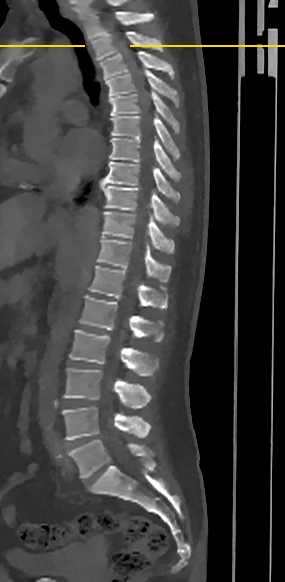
The yellow line on this side view shows where the following axial slice lies.
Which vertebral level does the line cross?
The line crosses the T2 vertebral body.
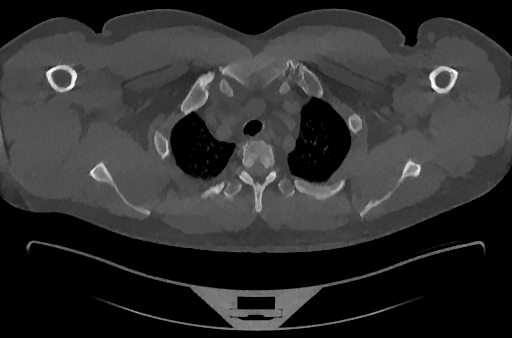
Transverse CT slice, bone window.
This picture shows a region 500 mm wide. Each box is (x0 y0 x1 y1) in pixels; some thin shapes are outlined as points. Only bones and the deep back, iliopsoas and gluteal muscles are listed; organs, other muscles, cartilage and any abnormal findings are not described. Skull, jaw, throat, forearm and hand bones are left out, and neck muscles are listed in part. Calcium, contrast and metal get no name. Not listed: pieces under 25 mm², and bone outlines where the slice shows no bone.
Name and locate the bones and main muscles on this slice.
| Structure | Location |
|---|---|
| T2 vertebra | (242 142 274 167) and (255 188 261 211) |
| part of T3 | (276 180 294 196) and (224 182 241 199) and (241 172 251 181) and (267 172 275 181) |
| left 1st rib | (289 60 322 94) |
| left 2nd rib | (348 112 360 131) |
| left 3rd rib | (294 178 347 199) |
| right 1st rib | (181 70 214 114) |
| right 2nd rib | (154 129 166 156) |
| right 3rd rib | (198 181 226 198) |
| sternum | (223 59 288 85) |
| left clavicle | (281 82 289 92) |
| right clavicle | (219 79 231 95) |
| left humerus | (430 63 458 93) |
| right humerus | (46 63 76 92) |
| left scapula | outline 408,160 420,165 421,171 417,178 405,179 386,201 362,216 362,209 368,203 377,202 396,187 |
| right scapula | outline 100,162 105,163 106,170 126,201 138,208 148,209 148,213 140,213 124,204 120,195 109,185 93,181 90,171 |
| left deep back muscles | (264 189 296 219) |
| right deep back muscles | (220 189 253 220) |